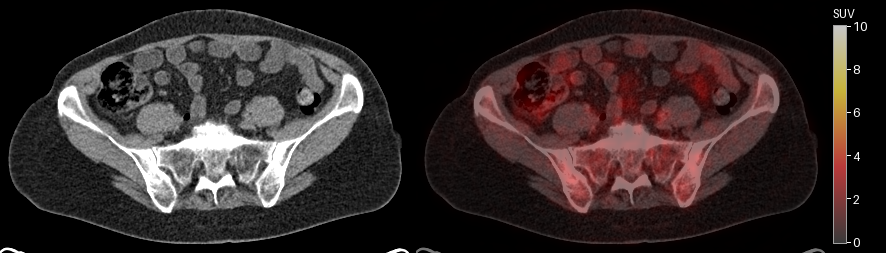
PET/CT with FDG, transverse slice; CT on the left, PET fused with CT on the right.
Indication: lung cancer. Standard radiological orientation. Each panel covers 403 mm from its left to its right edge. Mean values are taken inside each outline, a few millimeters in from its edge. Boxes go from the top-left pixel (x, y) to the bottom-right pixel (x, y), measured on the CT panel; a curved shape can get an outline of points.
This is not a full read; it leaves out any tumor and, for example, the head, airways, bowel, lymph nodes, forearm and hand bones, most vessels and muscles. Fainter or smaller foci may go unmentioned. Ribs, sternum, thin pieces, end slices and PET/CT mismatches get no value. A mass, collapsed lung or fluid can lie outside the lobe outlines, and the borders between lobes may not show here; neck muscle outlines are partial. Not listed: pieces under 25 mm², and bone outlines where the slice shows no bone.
Pelvis.
[{"structure": "left iliac vein", "location": "(240, 116) to (254, 129)"}, {"structure": "left deep back muscles", "location": "(222, 189) to (253, 208)", "uptake": "SUVmean 0.7"}, {"structure": "right deep back muscles", "location": "(180, 190) to (210, 209)", "uptake": "SUVmean 1.0"}, {"structure": "left gluteus maximus", "location": "(285, 172) to (315, 195)", "uptake": "SUVmean 0.6"}, {"structure": "right gluteus maximus", "location": "(109, 175) to (148, 203)", "uptake": "SUVmean 0.6"}, {"structure": "left gluteus medius", "location": "(288, 112) to (355, 175)", "uptake": "SUVmean 0.9"}, {"structure": "right gluteus medius", "location": "outline (63, 120) (84, 127) (122, 153) (139, 170) (142, 182) (135, 182) (107, 163) (98, 162) (80, 151) (68, 139)", "uptake": "SUVmean 0.8"}, {"structure": "left psoas", "location": "(248, 96) to (282, 125)", "uptake": "SUVmean 1.0"}, {"structure": "left iliacus", "location": "outline (336, 89) (338, 100) (335, 106) (316, 122) (288, 137) (277, 135) (294, 118) (321, 109)", "uptake": "SUVmean 1.1"}, {"structure": "right iliopsoas", "location": "(95, 104) to (173, 148)", "uptake": "SUVmean 1.0"}, {"structure": "left ilium", "location": "outline (345, 72) (353, 73) (359, 81) (361, 109) (334, 115) (306, 134) (291, 152) (278, 197) (273, 205) (263, 205) (255, 183) (271, 162) (275, 147) (282, 141) (302, 135) (336, 106)", "uptake": "SUVmean 1.8"}, {"structure": "right ilium", "location": "outline (68, 84) (76, 86) (85, 114) (118, 143) (132, 149) (154, 147) (154, 162) (170, 180) (176, 193) (176, 202) (170, 211) (162, 211) (155, 205) (145, 178) (130, 154) (115, 145) (107, 135) (71, 119) (64, 112) (60, 114) (58, 95)", "uptake": "SUVmean 1.9"}, {"structure": "sacrum", "location": "(154, 124) to (274, 202)", "uptake": "SUVmean 1.8"}]